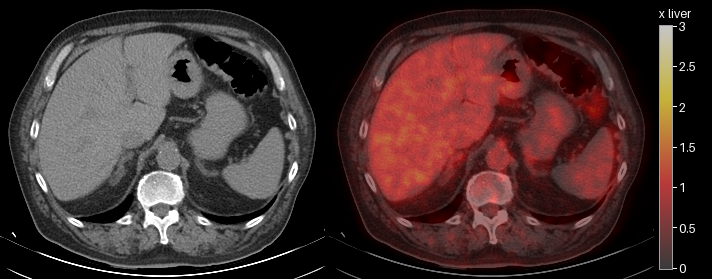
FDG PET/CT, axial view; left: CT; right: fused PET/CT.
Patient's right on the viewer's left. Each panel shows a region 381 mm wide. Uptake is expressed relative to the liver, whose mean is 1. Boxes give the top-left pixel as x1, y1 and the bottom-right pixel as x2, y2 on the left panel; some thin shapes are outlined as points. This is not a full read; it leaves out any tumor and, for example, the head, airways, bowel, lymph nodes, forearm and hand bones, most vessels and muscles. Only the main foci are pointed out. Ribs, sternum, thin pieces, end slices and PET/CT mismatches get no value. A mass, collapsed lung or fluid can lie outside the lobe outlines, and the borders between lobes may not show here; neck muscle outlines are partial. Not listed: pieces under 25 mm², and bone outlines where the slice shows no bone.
Lower chest and upper abdomen.
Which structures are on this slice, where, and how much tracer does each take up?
[{"structure": "left adrenal gland", "location": "x1=196 y1=162 x2=209 y2=175"}, {"structure": "right adrenal gland", "location": "x1=114 y1=151 x2=132 y2=183"}, {"structure": "liver", "location": "x1=39 y1=33 x2=184 y2=200", "uptake": "here 1.0 times the whole liver's mean"}, {"structure": "left lower lobe", "location": "outline 273,199 266,210 252,218 233,221 232,223 222,223 206,216 237,217 249,215 262,210"}, {"structure": "right lower lobe", "location": "outline 128,197 131,197 130,204 117,219 111,221 86,219 113,210"}, {"structure": "spleen", "location": "x1=222 y1=128 x2=284 y2=198", "uptake": "mean uptake 0.6 times the liver's"}, {"structure": "stomach", "location": "x1=188 y1=91 x2=248 y2=159 and x1=169 y1=51 x2=203 y2=97", "uptake": "mean uptake 0.7 times the liver's"}, {"structure": "aorta", "location": "x1=156 y1=147 x2=180 y2=169", "uptake": "mean uptake 0.8 times the liver's"}, {"structure": "inferior vena cava", "location": "x1=122 y1=132 x2=144 y2=147", "uptake": "mean uptake 0.9 times the liver's"}, {"structure": "left deep back muscles", "location": "x1=169 y1=221 x2=230 y2=251", "uptake": "mean uptake 0.3 times the liver's"}, {"structure": "right deep back muscles", "location": "x1=90 y1=226 x2=156 y2=250", "uptake": "mean uptake 0.4 times the liver's"}, {"structure": "vertebrae (parts of two levels)", "location": "x1=138 y1=171 x2=181 y2=226 and x1=170 y1=210 x2=178 y2=220 and x1=149 y1=215 x2=176 y2=243"}, {"structure": "right ribs", "location": "x1=30 y1=121 x2=37 y2=138 and x1=36 y1=174 x2=46 y2=191 and x1=118 y1=215 x2=131 y2=223 and x1=68 y1=218 x2=82 y2=227"}, {"structure": "left ribs", "location": "x1=289 y1=115 x2=296 y2=129 and x1=289 y1=163 x2=297 y2=181 and x1=245 y1=216 x2=262 y2=228 and x1=197 y1=217 x2=209 y2=224"}]